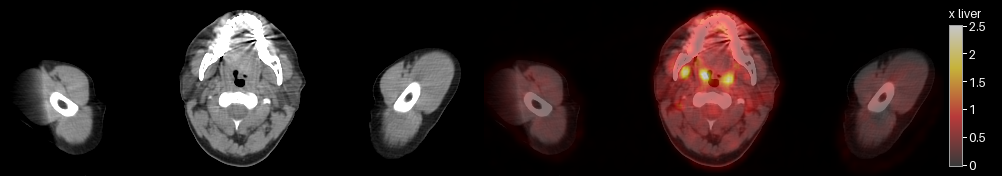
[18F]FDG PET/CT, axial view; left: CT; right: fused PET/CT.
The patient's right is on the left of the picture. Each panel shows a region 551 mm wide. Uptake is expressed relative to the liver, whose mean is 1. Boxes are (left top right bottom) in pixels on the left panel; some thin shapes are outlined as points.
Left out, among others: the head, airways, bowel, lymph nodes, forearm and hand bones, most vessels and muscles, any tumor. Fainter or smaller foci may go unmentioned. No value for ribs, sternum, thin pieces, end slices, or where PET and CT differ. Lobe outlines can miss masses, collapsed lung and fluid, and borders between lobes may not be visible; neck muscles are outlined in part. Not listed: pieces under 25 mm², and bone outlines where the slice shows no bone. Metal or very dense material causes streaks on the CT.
Level of the upper cervical spine.
Outlined structures:
Left humerus: (395 83 420 111); mean uptake 0.4 times the liver's
Right humerus: (50 92 77 116); mean uptake 0.2 times the liver's
Cervical vertebrae (parts of two levels): (227 92 248 106) and (219 93 230 106) and (248 93 256 106) and (264 99 268 102)
Focal uptake at the level of the upper neck, near the midline, in front of the spine, at (225 69 236 82): peak above 2.5 times the liver's mean, the top of the scale. Focal uptake at the level of the upper neck, right of the midline, in front of the spine, at (207 66 215 78): peak uptake 2.3 times the liver's mean. Focal uptake at the level of the upper neck, left of the midline, in front of the spine, at (247 73 259 84): peak uptake 2.2 times the liver's mean.